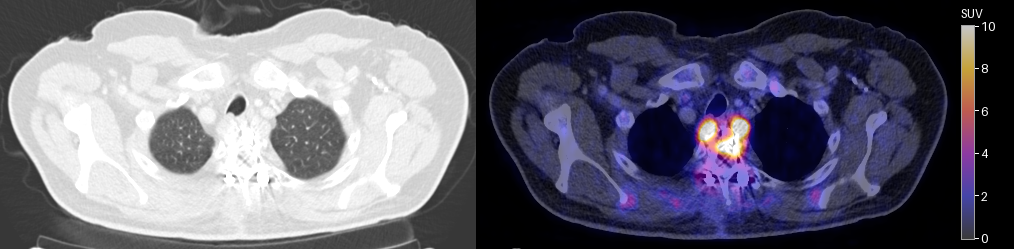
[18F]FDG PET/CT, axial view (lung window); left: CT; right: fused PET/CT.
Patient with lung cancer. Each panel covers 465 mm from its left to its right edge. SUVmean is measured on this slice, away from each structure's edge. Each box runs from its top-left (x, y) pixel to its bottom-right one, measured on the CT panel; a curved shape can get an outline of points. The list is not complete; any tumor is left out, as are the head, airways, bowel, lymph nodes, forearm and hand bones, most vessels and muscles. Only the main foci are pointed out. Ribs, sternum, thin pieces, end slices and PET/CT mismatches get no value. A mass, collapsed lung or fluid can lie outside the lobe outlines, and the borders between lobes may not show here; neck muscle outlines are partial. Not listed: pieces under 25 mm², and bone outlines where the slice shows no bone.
The slice passes through the chest.
The upper lobe of the left lung is at (272, 97) to (346, 179), mean SUV 0.6. Upper lobe of the right lung, (149, 106) to (214, 173), mean SUV 0.6. The left paraspinal muscles are at (252, 185) to (280, 206), mean SUV 2.0. Right paraspinal muscles, (206, 180) to (241, 207), mean SUV 2.2. Left clavicle, (255, 61) to (288, 88), mean SUV 1.9. Right clavicle (177, 64) to (223, 88): mean SUV 1.6. The right humerus is at (62, 97) to (76, 110). Left scapula, outline (399, 109) (405, 112) (406, 118) (392, 134) (385, 168) (386, 179) (397, 185) (398, 190) (387, 194) (373, 181) (352, 191) (346, 204) (340, 205) (340, 196) (351, 185) (346, 184) (351, 180) (373, 179) (387, 149) (387, 118), mean SUV 1.1. Right scapula outline (81, 104) (90, 109) (90, 124) (99, 146) (110, 160) (131, 175) (130, 179) (144, 196) (143, 201) (134, 185) (124, 179) (125, 175) (118, 172) (116, 166) (110, 166) (113, 163) (93, 163) (86, 191) (82, 192) (76, 186) (80, 171) (80, 138) (65, 125) (64, 117) (68, 110): mean SUV 1.1. Vertebrae (parts of two levels), (219, 114) to (270, 148) and outline (235, 143) (237, 143) (235, 145) (237, 152) (233, 162) (245, 173) (251, 171) (246, 182) (249, 202) (242, 192) (239, 176) (229, 166) (225, 166) (232, 152) (229, 147), no mean, as the focus overlaps it. The right ribs are at (167, 94) to (186, 110) and (136, 113) to (154, 130) and (216, 143) to (224, 156) and (135, 153) to (160, 178). The left ribs are at (292, 83) to (318, 96) and (335, 102) to (348, 115) and (349, 131) to (358, 153) and outline (353, 159) (355, 159) (354, 165) (340, 181) (321, 189) (326, 186) (326, 179) and (272, 168) to (303, 186).
A focus of increased uptake lies at the edge of the spine, at (215, 114) to (270, 164); peak above the display maximum of SUV 10. Focal uptake in the chest, right of the midline, next to the right paraspinal muscles and the spine, at (216, 166) to (229, 181): SUV up to 4.0 here. There is a focus of increased uptake in the chest, left of the midline, next to the left scapula (SUV up to 3.9 here), at (333, 192) to (337, 197).